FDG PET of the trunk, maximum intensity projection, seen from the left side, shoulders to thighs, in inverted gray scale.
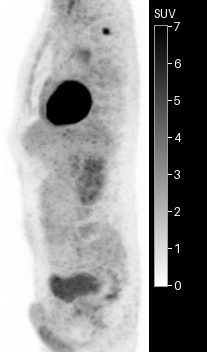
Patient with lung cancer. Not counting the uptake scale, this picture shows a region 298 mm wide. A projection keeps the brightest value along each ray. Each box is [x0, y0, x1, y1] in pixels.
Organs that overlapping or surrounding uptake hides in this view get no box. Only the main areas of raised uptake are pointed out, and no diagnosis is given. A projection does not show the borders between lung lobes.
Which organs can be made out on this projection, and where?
Heart, [36, 66, 95, 129], peak above SUV 7, the top of the scale. Urinary bladder, [46, 273, 99, 306], peak SUV 5.8 in this picture. Kidney region, [70, 144, 107, 210], peak SUV 5.1 in this picture.
A focus of increased uptake lies at the level of the chest, at [101, 26, 112, 36]; peak above SUV 7, the top of the scale. A focus of increased uptake lies at the level of the lower neck, at [66, 0, 81, 16]; peak SUV 4.9 in this picture. A focus of increased uptake lies at the level of the chest, at [76, 47, 92, 66]; peak SUV 4.6 in this picture. There is a focus of increased uptake at the level of the chest (peak SUV 3.3 in this picture), at [70, 48, 77, 58].